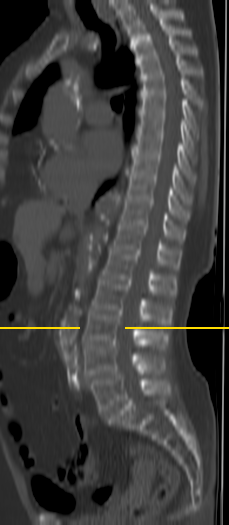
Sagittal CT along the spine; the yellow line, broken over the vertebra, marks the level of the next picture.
The line crosses the L3 vertebral body.
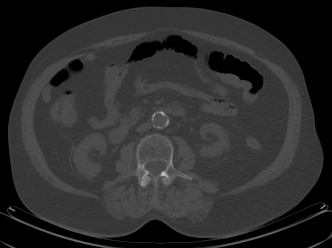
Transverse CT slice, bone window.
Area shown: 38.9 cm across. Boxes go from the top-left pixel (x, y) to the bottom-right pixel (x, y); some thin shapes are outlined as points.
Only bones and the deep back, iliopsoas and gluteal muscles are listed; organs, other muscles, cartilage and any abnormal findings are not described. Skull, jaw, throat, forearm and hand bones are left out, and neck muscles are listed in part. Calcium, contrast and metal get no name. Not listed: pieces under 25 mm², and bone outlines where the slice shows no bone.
The part of L2 is at (144, 176) to (150, 185). L3 vertebra at (132, 134) to (191, 185). Left deep back muscles at (161, 180) to (207, 217). Right deep back muscles at (106, 185) to (150, 216). Left psoas: (176, 139) to (193, 170). The right psoas is at (117, 144) to (132, 174).